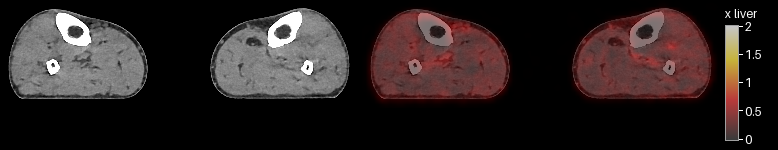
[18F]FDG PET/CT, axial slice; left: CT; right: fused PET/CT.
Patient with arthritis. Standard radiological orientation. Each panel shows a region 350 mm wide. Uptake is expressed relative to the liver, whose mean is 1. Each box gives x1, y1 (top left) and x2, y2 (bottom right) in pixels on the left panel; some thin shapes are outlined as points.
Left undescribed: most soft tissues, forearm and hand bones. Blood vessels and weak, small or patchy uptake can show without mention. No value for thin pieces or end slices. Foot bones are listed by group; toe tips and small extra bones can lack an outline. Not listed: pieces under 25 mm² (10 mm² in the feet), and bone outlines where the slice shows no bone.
Lower legs.
Outlined structures:
Left fibula: x1=302 y1=60 x2=313 y2=73
Right fibula: x1=46 y1=59 x2=58 y2=73
Left tibia: x1=268 y1=11 x2=303 y2=47; mean uptake 0.1 times the liver's
Right tibia: x1=55 y1=11 x2=91 y2=46; mean uptake 0.1 times the liver's